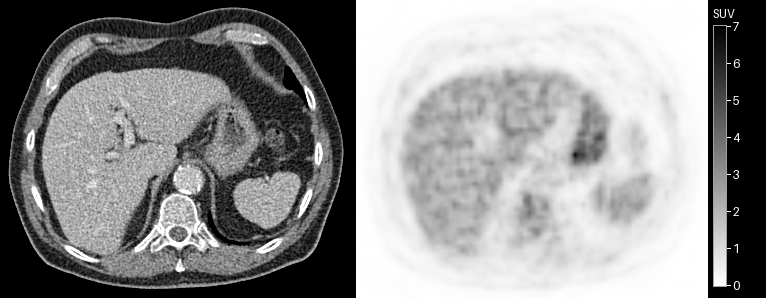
[18F]FDG PET/CT, transverse slice; left: CT; right: PET, darker meaning more uptake.
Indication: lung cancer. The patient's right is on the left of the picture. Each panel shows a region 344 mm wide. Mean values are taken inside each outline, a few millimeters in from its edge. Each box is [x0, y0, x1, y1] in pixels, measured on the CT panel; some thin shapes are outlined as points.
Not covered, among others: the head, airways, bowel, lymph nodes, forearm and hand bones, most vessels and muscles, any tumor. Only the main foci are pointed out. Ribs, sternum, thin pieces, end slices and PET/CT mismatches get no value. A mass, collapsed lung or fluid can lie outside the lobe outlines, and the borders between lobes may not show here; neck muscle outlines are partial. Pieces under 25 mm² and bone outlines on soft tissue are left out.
Abdominal level.
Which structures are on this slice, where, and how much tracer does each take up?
[{"structure": "liver", "location": "[42, 69, 229, 254]", "uptake": "SUVmean 2.2"}, {"structure": "left upper lobe", "location": "[285, 67, 301, 91]"}, {"structure": "spleen", "location": "[233, 172, 300, 228]", "uptake": "SUVmean 2.0, similar to the liver"}, {"structure": "stomach", "location": "outline 228,92 243,101 258,141 240,169 221,175 205,157 205,150 216,134 217,107"}, {"structure": "aorta", "location": "[173, 166, 203, 192]", "uptake": "SUVmean 1.3, below the liver"}, {"structure": "inferior vena cava", "location": "[139, 162, 156, 177]"}, {"structure": "portal and splenic vein", "location": "[113, 110, 133, 149] and [107, 150, 120, 158]"}, {"structure": "left deep back muscles", "location": "[185, 250, 249, 271]", "uptake": "SUVmean 0.9"}, {"structure": "right deep back muscles", "location": "[113, 250, 173, 272]", "uptake": "SUVmean 0.6"}, {"structure": "vertebrae (parts of two levels)", "location": "[150, 195, 207, 252] and [176, 261, 183, 271]", "uptake": "SUVmean 2.4"}, {"structure": "right ribs", "location": "[47, 81, 55, 91] and [27, 130, 33, 149] and [31, 186, 43, 209] and [134, 226, 158, 251] and [64, 246, 93, 260]"}, {"structure": "left ribs", "location": "[304, 86, 313, 108] and [316, 142, 321, 163] and [299, 189, 312, 215] and [199, 224, 218, 246] and [257, 238, 281, 252]"}]